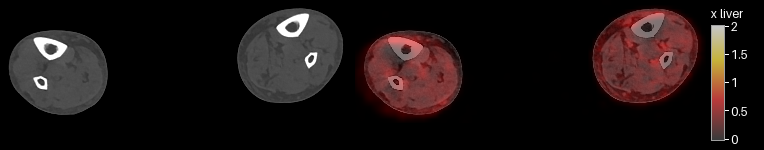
FDG PET/CT, axial slice (bone window); left: CT; right: fused PET/CT.
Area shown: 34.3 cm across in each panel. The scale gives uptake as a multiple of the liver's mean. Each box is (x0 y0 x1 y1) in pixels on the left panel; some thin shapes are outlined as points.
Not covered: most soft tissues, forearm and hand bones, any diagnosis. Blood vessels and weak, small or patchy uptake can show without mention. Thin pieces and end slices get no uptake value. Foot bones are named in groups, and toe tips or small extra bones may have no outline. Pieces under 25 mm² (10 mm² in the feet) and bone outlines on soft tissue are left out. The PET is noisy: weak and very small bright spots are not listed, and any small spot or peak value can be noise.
The slice passes through the lower legs.
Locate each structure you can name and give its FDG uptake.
Outlined structures:
- Left fibula: (305 51 318 67)
- Right fibula: (33 76 47 89)
- Left tibia: (277 11 308 38); mean uptake 0.1 times the liver's
- Right tibia: (33 36 67 60); mean uptake 0.3 times the liver's